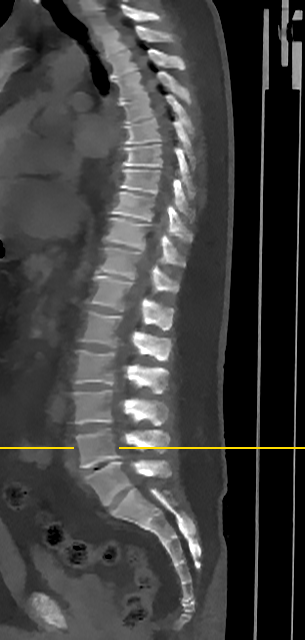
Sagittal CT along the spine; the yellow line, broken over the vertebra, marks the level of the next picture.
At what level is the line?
The line runs through the body of L4.
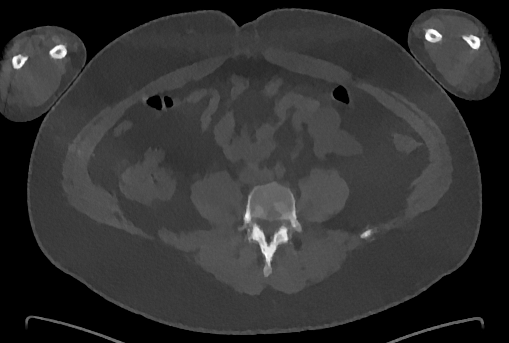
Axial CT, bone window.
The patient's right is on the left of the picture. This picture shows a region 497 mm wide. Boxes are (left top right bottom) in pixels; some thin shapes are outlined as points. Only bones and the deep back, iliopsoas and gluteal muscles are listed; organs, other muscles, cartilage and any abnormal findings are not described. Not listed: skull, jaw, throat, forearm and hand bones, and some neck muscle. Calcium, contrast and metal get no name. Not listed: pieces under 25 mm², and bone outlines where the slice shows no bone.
| Structure | Location |
|---|---|
| L4 vertebra | (244 185 300 230) and outline 255,225 269,246 279,229 286,229 287,242 279,244 275,249 269,259 271,271 266,276 265,256 257,242 249,242 |
| left ilium | (353 226 381 242) |
| left deep back muscles | (275 240 344 290) |
| right deep back muscles | (198 237 260 290) |
| left psoas | (300 171 345 220) |
| right psoas | (194 174 242 220) |